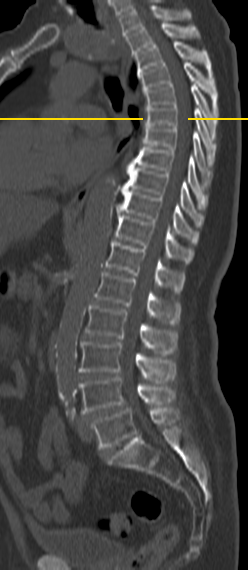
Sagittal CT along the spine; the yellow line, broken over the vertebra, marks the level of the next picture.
The line runs through the body of T6.
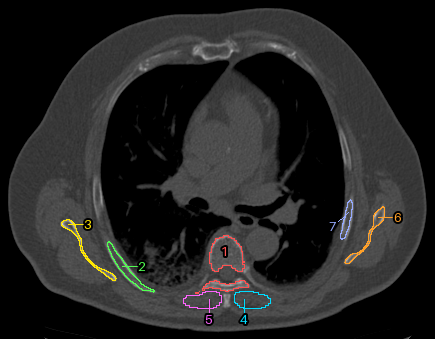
Axial CT, bone window.
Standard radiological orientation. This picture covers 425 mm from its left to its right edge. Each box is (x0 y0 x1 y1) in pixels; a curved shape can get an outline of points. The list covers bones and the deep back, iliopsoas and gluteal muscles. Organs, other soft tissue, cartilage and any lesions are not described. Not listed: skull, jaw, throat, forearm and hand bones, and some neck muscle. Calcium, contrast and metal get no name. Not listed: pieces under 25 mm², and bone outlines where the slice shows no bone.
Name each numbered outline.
1: T6 vertebra
2: right rib
3: right scapula
4: left deep back muscles
5: right deep back muscles
6: left scapula
7: left rib
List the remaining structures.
Part of T5: (223 294 230 303)
Sternum: (200 41 233 60)
Right ribs: (107 69 141 113) and (94 177 103 216) and (198 270 210 286)
Left ribs: (293 55 311 74) and (340 130 349 170) and (245 266 260 285)